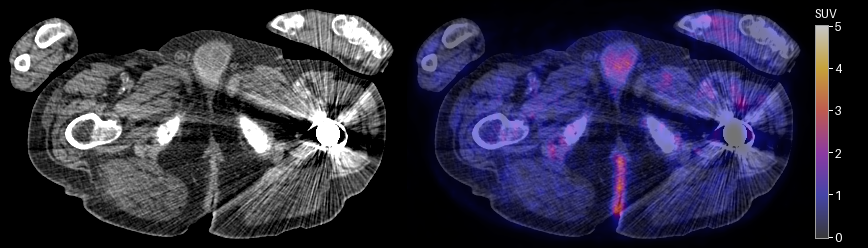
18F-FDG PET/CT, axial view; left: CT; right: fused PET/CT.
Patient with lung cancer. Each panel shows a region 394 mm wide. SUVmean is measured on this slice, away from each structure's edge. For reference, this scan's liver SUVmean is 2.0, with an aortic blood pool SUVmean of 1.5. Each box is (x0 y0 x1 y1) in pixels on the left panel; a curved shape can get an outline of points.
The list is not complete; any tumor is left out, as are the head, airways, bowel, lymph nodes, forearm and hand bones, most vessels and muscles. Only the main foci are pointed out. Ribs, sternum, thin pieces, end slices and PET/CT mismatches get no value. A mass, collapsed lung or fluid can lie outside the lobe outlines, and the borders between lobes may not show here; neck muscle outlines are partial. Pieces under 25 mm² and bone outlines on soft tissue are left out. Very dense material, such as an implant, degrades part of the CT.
Pelvis.
The left gluteus maximus is at (245 165 321 223), mean SUV 0.6. Right gluteus maximus (94 161 184 217): mean SUV 0.7. Left ischiopubic ramus and ischium (239 116 270 152): mean SUV 0.9. Right ischium at (157 116 179 144). Left femur, (313 114 344 154), mean SUV 0.2. The right femur is at (65 113 120 149), mean SUV 1.1.